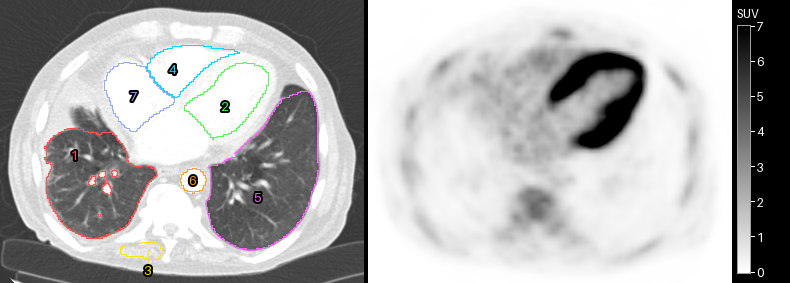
[18F]FDG PET/CT, axial view (lung window); CT on the left, PET in inverted gray scale on the right.
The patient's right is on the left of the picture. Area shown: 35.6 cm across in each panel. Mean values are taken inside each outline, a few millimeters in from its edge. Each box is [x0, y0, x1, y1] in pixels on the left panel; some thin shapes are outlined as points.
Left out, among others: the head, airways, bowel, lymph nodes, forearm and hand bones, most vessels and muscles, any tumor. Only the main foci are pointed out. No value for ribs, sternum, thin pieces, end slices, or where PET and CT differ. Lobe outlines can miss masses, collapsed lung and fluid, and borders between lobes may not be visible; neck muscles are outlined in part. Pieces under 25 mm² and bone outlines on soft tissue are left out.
Thoracic level.
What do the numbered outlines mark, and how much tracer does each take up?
1: lower lobe of the right lung
2: left ventricle, mean SUV 3.6
3: right paraspinal muscles, mean SUV 0.8
4: right ventricle, mean SUV 2.6
5: lower lobe of the left lung
6: aorta, mean SUV 1.3
7: right atrium, mean SUV 1.9
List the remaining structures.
Middle lobe of the right lung: [69, 105, 109, 133]
Upper lobe of the left lung: [280, 83, 305, 97]
Heart muscle: outline 240,52 256,55 273,66 277,87 253,133 240,144 226,147 212,140 231,134 246,121 266,93 269,72 254,62 235,62 224,68 213,84 189,99 183,107 178,97 212,63; above the display maximum of SUV 7
Left atrium: [138, 111, 211, 162]; mean SUV 2.0
Left paraspinal muscles: [174, 243, 223, 262]; mean SUV 0.7
Sternum: [174, 26, 209, 38]
Vertebrae (parts of two levels): [146, 185, 194, 236] and [161, 239, 176, 261]; mean SUV 2.9
Right ribs: [61, 54, 85, 77] and [37, 105, 46, 131] and [33, 155, 40, 185] and outline 46,214 78,245 89,248 89,250 78,250 61,239 50,227 and outline 141,215 150,220 150,225 144,233 134,241 116,242 117,238 131,231 140,223
Left ribs: [297, 65, 316, 90] and [320, 125, 326, 156] and [311, 180, 323, 207] and [191, 219, 220, 247] and outline 294,234 297,234 296,238 271,258 257,262 243,259 243,257 249,259 256,257